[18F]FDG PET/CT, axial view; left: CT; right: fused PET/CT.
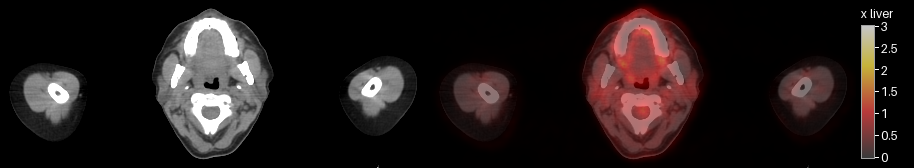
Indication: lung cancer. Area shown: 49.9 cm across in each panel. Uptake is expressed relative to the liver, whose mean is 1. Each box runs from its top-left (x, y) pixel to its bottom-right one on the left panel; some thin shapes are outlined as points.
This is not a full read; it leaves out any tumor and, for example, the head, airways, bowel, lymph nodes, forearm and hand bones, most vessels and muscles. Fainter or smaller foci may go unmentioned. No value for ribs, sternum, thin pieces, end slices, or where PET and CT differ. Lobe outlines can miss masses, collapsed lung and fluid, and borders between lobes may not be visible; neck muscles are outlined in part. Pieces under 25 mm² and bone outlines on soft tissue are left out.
Level of the upper cervical spine.
Left humerus, (362, 77) to (381, 96), mean uptake 0.1 times the liver's. The right humerus is at (47, 83) to (67, 102), mean uptake 0.2 times the liver's. Cervical vertebra: (191, 93) to (230, 133).